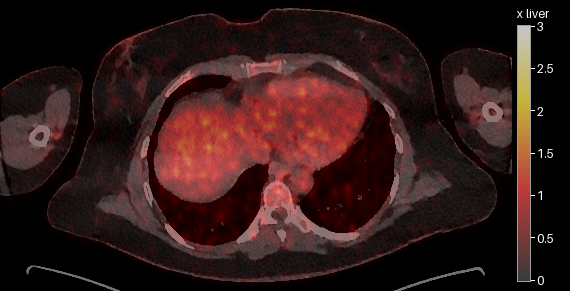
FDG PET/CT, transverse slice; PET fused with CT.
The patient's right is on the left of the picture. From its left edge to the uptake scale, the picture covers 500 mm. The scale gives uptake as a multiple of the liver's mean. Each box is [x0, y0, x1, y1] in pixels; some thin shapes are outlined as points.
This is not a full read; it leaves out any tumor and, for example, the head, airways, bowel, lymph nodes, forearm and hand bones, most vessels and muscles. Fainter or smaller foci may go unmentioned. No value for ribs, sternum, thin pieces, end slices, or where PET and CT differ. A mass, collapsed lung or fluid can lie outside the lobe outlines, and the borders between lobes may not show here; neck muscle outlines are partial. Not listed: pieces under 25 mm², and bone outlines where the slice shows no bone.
Lower chest and upper abdomen.
Anatomy and uptake:
- Liver: [153, 92, 257, 203]
- Left lower lobe: [301, 139, 395, 232]
- Right lower lobe: outline 153,132 152,174 158,186 181,204 195,207 215,204 229,195 245,172 268,164 268,178 260,190 257,212 240,235 225,243 196,243 170,226 150,189 147,151
- Right middle lobe: outline 208,75 228,79 221,85 202,86 178,95 153,131 167,98 186,81
- Left upper lobe: [364, 102, 394, 143]
- Myocardium: outline 341,88 351,88 364,96 367,104 364,124 339,156 327,163 308,163 304,157 319,156 330,150 354,126 360,115 360,99 343,95 324,104 294,144 289,141 288,131 317,97; mean uptake 0.9 times the liver's
- Right atrium: [251, 113, 274, 139]
- Left ventricle: [294, 96, 360, 156]; mean uptake 0.9 times the liver's
- Right ventricle: [258, 76, 342, 132]; mean uptake 0.9 times the liver's
- Aorta: [292, 170, 312, 192]; mean uptake 0.9 times the liver's
- Inferior vena cava: [247, 138, 271, 163]; mean uptake 0.8 times the liver's
- Left deep back muscles: [286, 228, 320, 249]; mean uptake 0.2 times the liver's
- Right deep back muscles: [248, 228, 277, 250]; mean uptake 0.3 times the liver's
- Left humerus: [484, 101, 503, 122]; mean uptake 0.3 times the liver's
- Right humerus: [27, 126, 49, 146]; mean uptake 0.2 times the liver's
- Sternum: [245, 61, 281, 76]
- Vertebrae (parts of two levels): outline 272,182 286,185 294,207 292,214 306,222 309,232 301,231 295,224 284,223 288,212 281,206 269,213 278,223 267,224 253,235 262,219 267,217 264,192 and [278, 230, 284, 241]; mean uptake 0.8 times the liver's
- Right ribs: [164, 71, 191, 98] and [141, 137, 148, 158] and [144, 184, 153, 207] and [237, 207, 265, 242] and [166, 225, 193, 247]
- Left ribs: [334, 62, 357, 79] and [383, 104, 394, 118] and [395, 134, 402, 153] and [389, 174, 397, 204] and outline 295,207 317,227 334,233 354,233 353,238 343,240 318,235 295,215